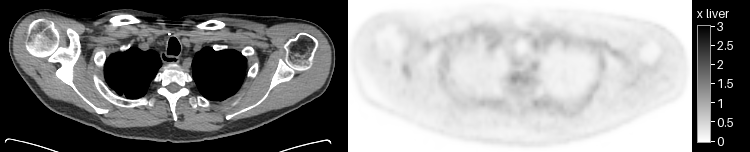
[18F]FDG PET/CT, axial slice; CT on the left, PET in inverted gray scale on the right.
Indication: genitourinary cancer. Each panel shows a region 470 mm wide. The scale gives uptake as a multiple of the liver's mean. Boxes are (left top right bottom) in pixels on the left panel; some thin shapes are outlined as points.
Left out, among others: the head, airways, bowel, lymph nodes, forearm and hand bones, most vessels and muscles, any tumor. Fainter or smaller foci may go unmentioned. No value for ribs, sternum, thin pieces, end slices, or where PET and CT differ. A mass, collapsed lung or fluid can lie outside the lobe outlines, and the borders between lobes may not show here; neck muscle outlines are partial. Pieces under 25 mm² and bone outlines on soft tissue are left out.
The slice passes through the thoracic inlet.
On this slice:
Left upper lobe: (193 49 243 99); mean uptake 0.2 times the liver's
Right upper lobe: (106 50 160 97); mean uptake 0.2 times the liver's
Left deep back muscles: (177 99 195 119); mean uptake 0.5 times the liver's
Right deep back muscles: (148 97 169 118); mean uptake 0.5 times the liver's
Left clavicle: (197 20 224 29); mean uptake 0.3 times the liver's
Right clavicle: (110 15 139 25); mean uptake 0.3 times the liver's
Left humerus: (284 33 317 70); mean uptake 0.2 times the liver's
Right humerus: (26 19 59 57); mean uptake 0.2 times the liver's
Left scapula: outline 280,60 293,69 292,76 272,87 258,104 227,118 228,114 256,104 266,94; mean uptake 0.4 times the liver's
Right scapula: outline 68,29 77,34 80,47 73,65 73,83 90,103 107,110 105,112 97,112 88,105 56,75 60,64 48,60 58,47 69,46; mean uptake 0.5 times the liver's
Vertebrae (parts of two levels): (162 70 184 85) and outline 160,88 164,88 171,94 180,92 183,88 187,89 187,94 179,96 176,99 174,105 175,119 170,102 164,95 157,92 and (189 97 196 107) and (149 98 154 105); mean uptake 0.9 times the liver's
Right ribs: (120 44 130 50) and (95 51 104 65) and (155 74 160 80) and outline 94,76 114,95 130,100 143,98 146,99 146,103 121,106 110,102 98,90
Left ribs: (213 45 227 50) and (242 47 253 54) and (249 63 256 76) and (186 75 191 81) and (197 97 208 106)